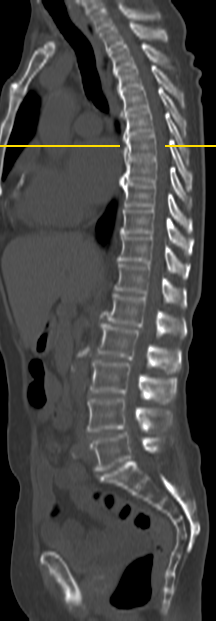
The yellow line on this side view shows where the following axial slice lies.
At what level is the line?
The slice is at T7.
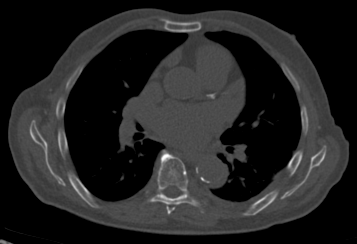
CT, axial slice, bone window.
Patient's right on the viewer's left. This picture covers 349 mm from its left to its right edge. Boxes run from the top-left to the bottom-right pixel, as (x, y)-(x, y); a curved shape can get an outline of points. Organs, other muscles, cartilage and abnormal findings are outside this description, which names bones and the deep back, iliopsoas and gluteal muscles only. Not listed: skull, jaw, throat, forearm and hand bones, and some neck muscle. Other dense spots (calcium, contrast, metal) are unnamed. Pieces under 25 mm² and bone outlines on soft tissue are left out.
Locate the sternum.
At (164, 20)-(201, 32).
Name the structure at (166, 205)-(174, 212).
Part of T6.
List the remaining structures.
Right scapula: outline (33, 121) (47, 143) (48, 163) (62, 179) (64, 185) (59, 183) (50, 172) (44, 150) (30, 135) (29, 129)
Right 4th rib: (66, 66)-(82, 90)
Right deep back muscles: (132, 204)-(165, 220)
Left 7th rib: outline (274, 190) (276, 190) (276, 195) (270, 203) (256, 214) (243, 215) (242, 213) (248, 210) (252, 204)
Left scapula: outline (324, 146) (326, 151) (323, 160) (310, 171) (304, 182) (291, 194) (281, 197) (304, 179) (312, 156)
Right 6th rib: (58, 130)-(66, 158)
Right 5th rib: (57, 99)-(63, 119)
Left 5th rib: (301, 107)-(307, 135)
Left 6th rib: (287, 151)-(300, 177)
Right 7th rib: outline (71, 173) (79, 179) (99, 207) (90, 206) (78, 194) (70, 183) (69, 174)
Left deep back muscles: (175, 205)-(214, 223)
Left 4th rib: (281, 64)-(299, 90)
T7 vertebra: outline (163, 150) (182, 161) (186, 190) (202, 202) (203, 212) (185, 201) (177, 204) (149, 201) (143, 204) (158, 192) (157, 178)